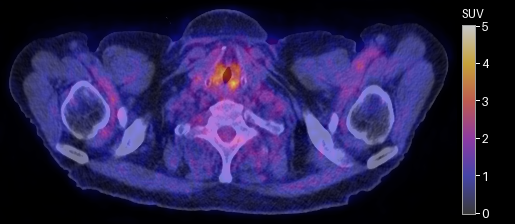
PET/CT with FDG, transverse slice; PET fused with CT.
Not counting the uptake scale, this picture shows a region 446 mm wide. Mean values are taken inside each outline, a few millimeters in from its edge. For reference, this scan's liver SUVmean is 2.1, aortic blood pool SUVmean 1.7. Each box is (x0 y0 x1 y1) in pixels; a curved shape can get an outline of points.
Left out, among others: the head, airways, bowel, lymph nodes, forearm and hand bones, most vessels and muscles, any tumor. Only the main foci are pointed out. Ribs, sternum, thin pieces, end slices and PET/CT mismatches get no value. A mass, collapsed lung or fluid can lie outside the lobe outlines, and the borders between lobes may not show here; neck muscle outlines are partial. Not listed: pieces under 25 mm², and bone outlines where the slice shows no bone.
The slice passes through the thoracic inlet.
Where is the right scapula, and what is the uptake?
At (57 144 87 163) and (118 108 130 134); SUVmean about 0.4.
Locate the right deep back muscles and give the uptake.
At (187 143 218 175); SUVmean about 1.2.
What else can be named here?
Left deep back muscles: (234 147 264 179); SUVmean about 1.2
Left rib: (249 113 283 134)
Right rib: (174 124 191 134)
Left scapula: (368 147 396 168) and (324 114 337 139); SUVmean about 0.4
Left humerus: (346 85 393 145); SUVmean about 0.7
Vertebrae (parts of two levels): (210 101 243 118) and outline 210,116 221,121 241,116 248,127 258,132 245,140 230,158 229,182 219,179 224,168 219,150 207,138 185,137 191,127 206,126; SUVmean about 1.6
Right clavicle: (113 118 146 156); SUVmean about 0.8
Right humerus: (61 80 110 138); SUVmean about 0.8
Left clavicle: outline 306,110 337,141 350,160 349,165 333,161 314,144 304,116; SUVmean about 0.9
A focus of increased uptake lies in the lower neck, near the midline, at (212 64 238 88); peak SUV 4.1 in this picture.